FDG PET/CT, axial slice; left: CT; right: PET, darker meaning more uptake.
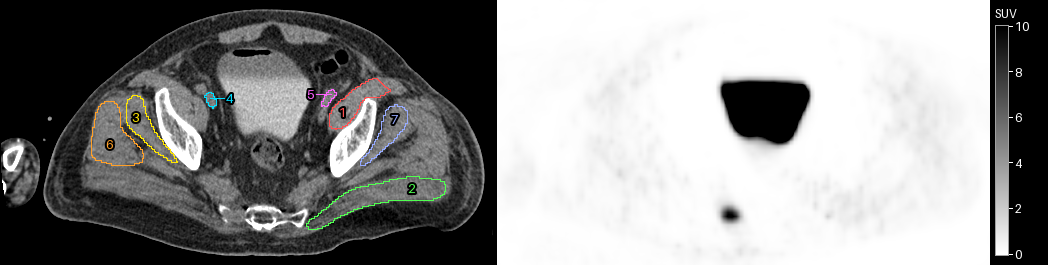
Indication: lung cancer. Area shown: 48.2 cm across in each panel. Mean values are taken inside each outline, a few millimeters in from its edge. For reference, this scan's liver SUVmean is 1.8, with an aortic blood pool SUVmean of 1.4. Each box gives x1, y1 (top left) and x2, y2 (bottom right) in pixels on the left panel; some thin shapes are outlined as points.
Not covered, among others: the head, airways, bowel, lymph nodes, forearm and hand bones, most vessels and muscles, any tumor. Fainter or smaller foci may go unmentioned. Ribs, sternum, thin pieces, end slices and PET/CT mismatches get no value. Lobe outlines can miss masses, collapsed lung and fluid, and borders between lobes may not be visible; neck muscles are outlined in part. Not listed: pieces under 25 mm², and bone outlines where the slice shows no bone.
Pelvic level.
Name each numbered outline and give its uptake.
1: left iliopsoas, SUVmean 0.1
2: left gluteus maximus, SUVmean 0.5
3: right gluteus minimus, SUVmean 0.3
4: right external iliac vein
5: left external iliac artery
6: right gluteus medius, SUVmean 0.5
7: left gluteus minimus, SUVmean 0.4
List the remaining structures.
Urinary bladder: x1=273 y1=66 x2=297 y2=97; peak above SUV 10, the top of the scale
Right external iliac artery: x1=195 y1=84 x2=205 y2=92
Left external iliac vein: x1=317 y1=106 x2=327 y2=122
Right gluteus maximus: outline 95,161 133,169 188,190 217,213 222,225 209,228 176,209 89,185 84,180 84,167; SUVmean 0.3
Left gluteus medius: x1=354 y1=110 x2=445 y2=182; SUVmean 0.5
Right iliopsoas: x1=146 y1=75 x2=207 y2=128; SUVmean 0.0
Left ilium: x1=330 y1=99 x2=377 y2=176; SUVmean 0.0
Right ilium: x1=155 y1=88 x2=200 y2=170; SUVmean 0.0
Sacrum: x1=219 y1=206 x2=307 y2=230; SUVmean 0.1 away from the focus
On PET there is increased uptake at x1=235 y1=80 x2=313 y2=133, in or next to the urinary bladder (peak above SUV 10, the top of the scale).
Focal uptake at the edge of the sacrum, at x1=224 y1=207 x2=242 y2=222: peak above SUV 10, the top of the scale.
There is increased uptake at x1=223 y1=80 x2=297 y2=145 (peak above SUV 10, the top of the scale).